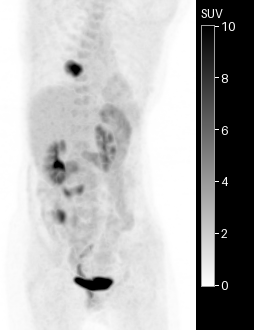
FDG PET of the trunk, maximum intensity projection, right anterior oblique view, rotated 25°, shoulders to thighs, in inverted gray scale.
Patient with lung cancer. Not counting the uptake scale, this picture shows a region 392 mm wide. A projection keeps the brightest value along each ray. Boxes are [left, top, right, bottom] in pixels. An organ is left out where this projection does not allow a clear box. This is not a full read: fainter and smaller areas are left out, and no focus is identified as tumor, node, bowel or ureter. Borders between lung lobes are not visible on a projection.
[{"structure": "stomach", "location": "[78, 101, 135, 182]", "uptake": "peak SUV 4.8 in this picture"}, {"structure": "left kidney", "location": "[90, 115, 122, 180]", "uptake": "peak SUV 6.2 in this picture"}, {"structure": "right kidney", "location": "[37, 131, 76, 191]", "uptake": "peak above SUV 10, the top of the scale"}, {"structure": "urinary bladder", "location": "[71, 274, 116, 296]", "uptake": "peak above SUV 10, the top of the scale"}]
A focus of increased uptake lies in the right lung field, in or next to the right upper lobe, at [63, 59, 84, 78]; peak above SUV 10, the top of the scale.
Further areas of uptake project over the abdomen or pelvis at [55, 208, 67, 224], [73, 184, 84, 195], [62, 188, 73, 197], [76, 263, 86, 277] and [87, 290, 94, 299]; brightest of these: peak SUV 8.0 in this picture.